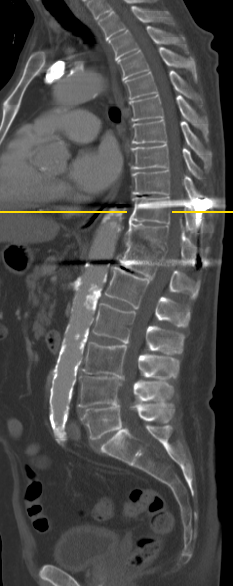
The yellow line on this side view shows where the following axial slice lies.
The line crosses the T10 vertebral body.
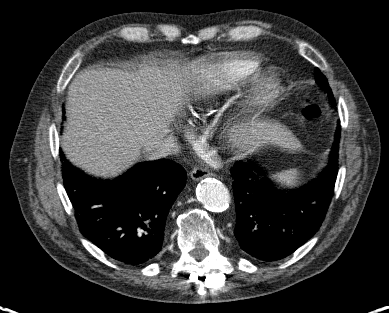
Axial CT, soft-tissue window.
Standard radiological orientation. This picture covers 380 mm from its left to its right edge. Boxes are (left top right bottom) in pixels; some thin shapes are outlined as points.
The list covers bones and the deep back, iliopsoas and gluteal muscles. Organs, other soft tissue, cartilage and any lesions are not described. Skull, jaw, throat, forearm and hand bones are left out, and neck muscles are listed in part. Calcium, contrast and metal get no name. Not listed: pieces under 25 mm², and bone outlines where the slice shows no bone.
T10: (173 209 230 274). Left rib 6 at (313 56 324 66). The left rib 7 is at (339 97 347 126). The left rib 8 is at (336 166 344 197). Left rib 9: (282 238 316 266). Left rib 10 at (239 260 256 271). Right rib 6: (57 56 79 89). The right rib 7 is at (50 124 58 156). The right rib 8 is at (57 184 70 212). Right rib 9: (82 240 115 266). The right rib 10 is at (142 264 158 274). Sternum at (187 36 196 42). The left paraspinal muscles are at (222 273 251 287). The right paraspinal muscles are at (149 274 181 291).